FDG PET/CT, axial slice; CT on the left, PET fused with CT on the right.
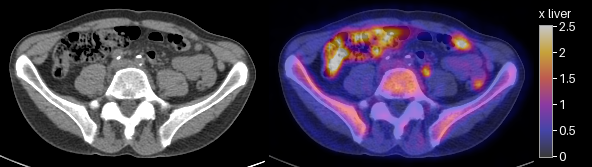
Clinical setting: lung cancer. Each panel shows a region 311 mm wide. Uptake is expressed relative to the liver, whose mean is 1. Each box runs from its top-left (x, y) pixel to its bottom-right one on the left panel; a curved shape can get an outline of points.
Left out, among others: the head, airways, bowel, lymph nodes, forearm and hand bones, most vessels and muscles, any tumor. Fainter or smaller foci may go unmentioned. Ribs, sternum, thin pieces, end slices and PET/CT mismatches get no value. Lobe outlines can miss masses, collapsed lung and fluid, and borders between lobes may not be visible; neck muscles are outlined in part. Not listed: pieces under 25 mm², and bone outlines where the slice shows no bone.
Pelvic level.
[{"structure": "left common iliac artery", "location": "(135, 55) to (144, 64)"}, {"structure": "right iliac artery", "location": "(112, 49) to (123, 59)"}, {"structure": "left common iliac vein", "location": "(120, 59) to (138, 65)"}, {"structure": "right common iliac vein", "location": "(110, 60) to (118, 67)"}, {"structure": "left deep back muscles", "location": "(135, 123) to (158, 153)", "uptake": "mean uptake 0.6 times the liver's"}, {"structure": "right deep back muscles", "location": "(96, 119) to (123, 150)", "uptake": "mean uptake 0.5 times the liver's"}, {"structure": "left gluteus medius", "location": "outline (234, 91) (237, 92) (235, 98) (217, 117) (188, 136) (176, 137) (182, 126)", "uptake": "mean uptake 0.4 times the liver's"}, {"structure": "right gluteus medius", "location": "outline (24, 83) (68, 116) (77, 126) (78, 132) (73, 133) (50, 118) (30, 97)", "uptake": "mean uptake 0.5 times the liver's"}, {"structure": "left psoas", "location": "(157, 70) to (186, 95)", "uptake": "mean uptake 0.4 times the liver's"}, {"structure": "left iliacus", "location": "(185, 99) to (199, 105)"}, {"structure": "right psoas", "location": "(75, 64) to (105, 94)", "uptake": "mean uptake 0.5 times the liver's"}, {"structure": "right iliacus", "location": "(62, 96) to (73, 100)"}, {"structure": "left ilium", "location": "outline (238, 62) (246, 68) (244, 83) (184, 122) (164, 146) (160, 128) (171, 115) (176, 110) (198, 104) (213, 95)", "uptake": "mean uptake 1.0 times the liver's"}, {"structure": "right ilium", "location": "outline (22, 55) (30, 61) (49, 91) (84, 108) (95, 125) (91, 142) (85, 140) (81, 129) (68, 114) (18, 75) (16, 63)", "uptake": "mean uptake 1.1 times the liver's"}, {"structure": "sacrum", "location": "(91, 102) to (97, 107)"}, {"structure": "vertebra", "location": "(106, 68) to (165, 105) and outline (141, 105) (146, 108) (148, 118) (141, 119) (133, 127) (129, 137) (125, 134) (126, 127) (123, 123) (106, 118) (110, 109) (115, 107) (122, 117) (129, 119)", "uptake": "mean uptake 1.4 times the liver's"}]
Further areas of uptake in the abdomen or pelvis: (58, 38) to (79, 72), (105, 29) to (128, 43), (85, 33) to (100, 41), (187, 39) to (198, 48) and (104, 47) to (110, 54); brightest of these: peak above 2.5 times the liver's mean, the top of the scale.